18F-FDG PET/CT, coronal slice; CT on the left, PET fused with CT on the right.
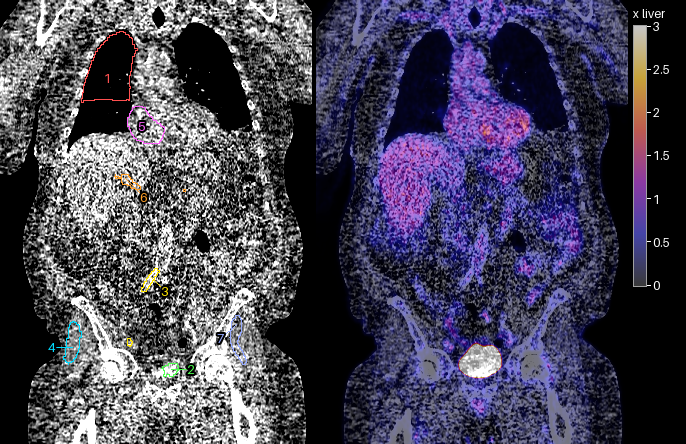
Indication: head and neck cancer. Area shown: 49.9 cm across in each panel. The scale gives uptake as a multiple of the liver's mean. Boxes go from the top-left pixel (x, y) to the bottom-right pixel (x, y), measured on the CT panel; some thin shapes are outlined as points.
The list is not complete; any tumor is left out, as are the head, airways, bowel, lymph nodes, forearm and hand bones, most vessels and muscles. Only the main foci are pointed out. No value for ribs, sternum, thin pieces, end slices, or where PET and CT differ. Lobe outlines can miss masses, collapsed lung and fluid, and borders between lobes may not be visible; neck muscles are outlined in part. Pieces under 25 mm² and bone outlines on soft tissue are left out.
The plane lies in the middle of the trunk.
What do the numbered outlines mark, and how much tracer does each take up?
1: right upper lobe, mean uptake 0.1 times the liver's
2: urinary bladder, peak over 3 x liver, where the scale ends
3: right iliac or femoral artery, mean uptake 0.7 times the liver's
4: right gluteus medius, mean uptake 0.2 times the liver's
5: right atrium, mean uptake 0.9 times the liver's
6: portal and splenic vein, mean uptake 0.8 times the liver's
7: left gluteus minimus, mean uptake 0.2 times the liver's
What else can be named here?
Liver: (65, 135) to (167, 238); mean uptake on this slice 1.0 times the whole liver's mean
Left lower lobe: (244, 127) to (249, 131)
Right lower lobe: outline (73, 129) (107, 130) (112, 132) (111, 134) (84, 135) (68, 148) (68, 141)
Right middle lobe: (74, 100) to (130, 131); mean uptake 0.2 times the liver's
Left upper lobe: (173, 23) to (249, 131); mean uptake 0.1 times the liver's
Pancreas: (180, 177) to (198, 194); mean uptake 0.7 times the liver's
Stomach: (175, 154) to (221, 184); mean uptake 0.5 times the liver's
Left thyroid lobe: (158, 6) to (172, 34); mean uptake 0.7 times the liver's
Right thyroid lobe: (144, 6) to (157, 34); mean uptake 0.7 times the liver's
Myocardium: outline (190, 101) (209, 107) (218, 119) (216, 137) (204, 146) (185, 147) (174, 143) (165, 126) (170, 127) (177, 135) (188, 141) (199, 141) (206, 138) (212, 128) (211, 119) (207, 113) (196, 106) (186, 107) (185, 109) (176, 109) (175, 107); mean uptake 0.9 times the liver's
Left ventricle: (165, 107) to (211, 140); mean uptake 1.1 times the liver's
Right ventricle: (162, 130) to (171, 141)
Aorta: (135, 57) to (168, 118) and (154, 226) to (171, 267); mean uptake 0.8 times the liver's
Left iliac artery: (184, 312) to (196, 340)
Left common iliac artery: (160, 270) to (167, 283)
Left external iliac vein: (190, 338) to (196, 348)
Right external iliac vein: (129, 344) to (136, 351)
Pulmonary artery: (155, 76) to (171, 93); mean uptake 0.9 times the liver's
Left gluteus medius: (240, 305) to (260, 359); mean uptake 0.2 times the liver's
Right gluteus minimus: (79, 312) to (93, 354); mean uptake 0.2 times the liver's
Left iliopsoas: (190, 293) to (234, 342); mean uptake 0.1 times the liver's
Right iliopsoas: (94, 311) to (125, 348) and (92, 385) to (100, 402); mean uptake 0.2 times the liver's
Left ilium and acetabulum: outline (243, 287) (252, 293) (253, 298) (239, 307) (232, 315) (229, 330) (224, 337) (226, 351) (222, 355) (211, 357) (198, 376) (194, 377) (189, 368) (191, 358) (196, 350) (214, 335) (231, 310) (236, 293); mean uptake 0.4 times the liver's
Left pubic bone: (166, 384) to (180, 403); mean uptake 0.4 times the liver's
Right hip bone around the acetabulum: outline (77, 296) (85, 297) (111, 346) (115, 349) (126, 350) (134, 359) (139, 371) (134, 377) (131, 379) (125, 377) (122, 380) (117, 380) (115, 368) (101, 357) (98, 340) (94, 335) (90, 319) (71, 302); mean uptake 0.4 times the liver's
Right pubic bone: (145, 381) to (160, 402); mean uptake 0.4 times the liver's
Right clavicle: (111, 0) to (120, 2)
Left femur: outline (215, 355) (225, 356) (232, 368) (232, 381) (235, 389) (251, 413) (254, 423) (255, 436) (253, 443) (236, 442) (229, 387) (223, 380) (208, 380) (205, 374) (206, 360); mean uptake 0.1 times the liver's
Right femur: (73, 407) to (95, 443) and (100, 360) to (117, 380); mean uptake 0.1 times the liver's
Left humerus: (248, 0) to (276, 22); mean uptake 0.3 times the liver's
Right humerus: (36, 0) to (68, 47); mean uptake 0.3 times the liver's
Left scapula: (227, 0) to (234, 3)
Right scapula: (82, 0) to (90, 5)
Right ribs: (115, 22) to (126, 28) and (97, 37) to (104, 41) and (87, 53) to (92, 58) and (81, 69) to (86, 75) and (76, 89) to (81, 96) and (71, 108) to (77, 116) and (64, 127) to (69, 135) and (61, 154) to (65, 162) and (57, 177) to (62, 184)
Left ribs: (193, 18) to (204, 22) and (216, 29) to (223, 36) and (229, 45) to (234, 52) and (233, 62) to (239, 68) and (241, 81) to (246, 88) and (247, 101) to (252, 109) and (252, 120) to (257, 129) and (258, 147) to (262, 156) and (261, 174) to (265, 182) and (266, 201) to (267, 207)
Increased uptake in or close to the urinary bladder lies at (143, 344) to (184, 377); peak over 3 x liver, where the scale ends. The bladder's uptake reaches beyond its CT outline.